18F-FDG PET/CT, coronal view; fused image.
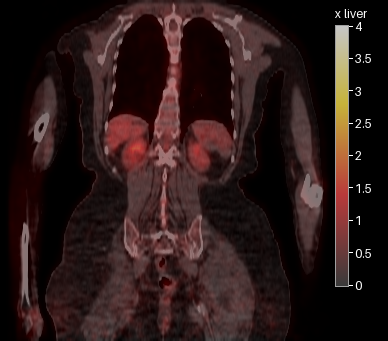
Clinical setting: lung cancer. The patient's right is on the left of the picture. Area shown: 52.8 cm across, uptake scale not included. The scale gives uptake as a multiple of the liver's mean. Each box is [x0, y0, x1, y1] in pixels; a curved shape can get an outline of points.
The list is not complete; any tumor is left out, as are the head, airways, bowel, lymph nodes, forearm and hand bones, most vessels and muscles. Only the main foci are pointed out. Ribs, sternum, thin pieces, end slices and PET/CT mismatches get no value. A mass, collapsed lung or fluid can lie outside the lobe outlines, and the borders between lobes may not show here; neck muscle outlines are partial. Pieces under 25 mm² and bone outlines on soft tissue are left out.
The plane lies in the back part of the trunk.
Structures:
Left kidney: [188, 141, 209, 171]; mean uptake 1.0 times the liver's
Right kidney: [121, 138, 146, 168]; mean uptake 1.3 times the liver's
Liver: [106, 116, 147, 149]; mean uptake on this slice 0.9 times the whole liver's mean
Left lower lobe: [180, 22, 232, 140]; mean uptake 0.2 times the liver's
Right lower lobe: [109, 41, 168, 137]; mean uptake 0.2 times the liver's
Left upper lobe: outline 191,19 204,19 205,22 209,22 213,28 219,31 220,37 223,38 227,47 228,58 226,55 221,55 216,46 212,46 207,34 197,24 194,24
Right upper lobe: [117, 16, 163, 65]; mean uptake 0.2 times the liver's
Spleen: [191, 119, 231, 159]; mean uptake 0.7 times the liver's
Aorta: [175, 69, 181, 80]
Left deep back muscles: [167, 166, 198, 231] and [177, 3, 189, 18]; mean uptake 0.3 times the liver's
Right deep back muscles: [127, 166, 160, 231] and [158, 6, 170, 18]; mean uptake 0.3 times the liver's
Left gluteus maximus: [199, 235, 250, 340]; mean uptake 0.2 times the liver's
Right gluteus maximus: [84, 228, 135, 340]; mean uptake 0.3 times the liver's
Left gluteus medius: [203, 219, 215, 243]
Left ilium: [188, 216, 202, 256]; mean uptake 0.5 times the liver's
Left ischium: [197, 307, 203, 312]
Right ilium: [124, 219, 138, 256]; mean uptake 0.5 times the liver's
Sacrum: [135, 232, 161, 256] and outline 166,228 166,231 170,235 176,235 177,238 185,235 185,240 190,244 191,259 189,256 186,256 183,249 175,246 167,234 164,234 and [155, 244, 172, 252]; mean uptake 0.5 times the liver's
Left humerus: [302, 175, 311, 199]
Right humerus: [35, 113, 48, 140]; mean uptake 0.2 times the liver's
Left scapula: outline 216,16 221,16 221,18 222,19 234,19 235,18 235,16 240,16 240,21 239,21 238,22 237,27 238,28 238,30 239,31 242,31 242,40 243,41 243,46 244,47 244,49 245,50 248,50 248,52 249,53 250,53 250,58 244,58 244,56 243,55 243,44 242,43 241,38 240,37 240,34 239,33 238,33 238,31 237,30 235,30 235,28 234,27 232,27 232,25 231,24 227,24 227,22 226,21 219,21 219,19 218,18 216,18
Right scapula: outline 120,16 130,16 130,18 124,19 118,33 115,34 113,40 108,44 104,62 100,65 98,56 103,55 111,34 119,27
Vertebrae (parts of 14 levels): [172, 3, 174, 12] and [166, 13, 179, 18] and [164, 19, 180, 37] and [166, 34, 179, 49] and [169, 47, 179, 62] and [165, 81, 176, 93] and [161, 91, 178, 108] and [155, 106, 179, 124] and [155, 125, 177, 137] and [150, 144, 179, 165] and [154, 160, 157, 165] and [173, 160, 176, 165] and [163, 169, 166, 180] and [161, 185, 165, 199] and [161, 203, 163, 215] and [162, 219, 165, 224]; mean uptake 0.7 times the liver's
Right ribs: [159, 19, 163, 24] and [124, 25, 129, 30] and [117, 38, 121, 46] and [114, 53, 117, 58] and [113, 66, 116, 74] and [112, 84, 115, 93] and [109, 100, 112, 108] and [105, 122, 106, 130] and [105, 147, 107, 152] and [112, 169, 115, 174]
Left ribs: [182, 16, 193, 24] and [214, 22, 221, 30] and [226, 41, 229, 46] and [230, 56, 233, 65] and [231, 72, 234, 83] and [231, 91, 232, 99] and [231, 109, 233, 118] and [234, 131, 235, 137] and [232, 156, 234, 162]